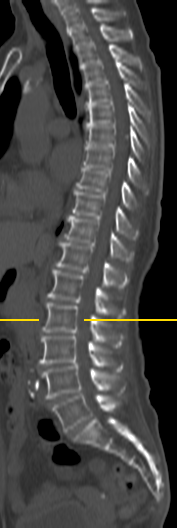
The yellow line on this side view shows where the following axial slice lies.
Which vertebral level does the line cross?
The line runs through the body of L2.
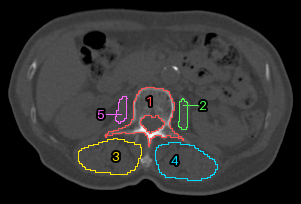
Axial CT, bone window.
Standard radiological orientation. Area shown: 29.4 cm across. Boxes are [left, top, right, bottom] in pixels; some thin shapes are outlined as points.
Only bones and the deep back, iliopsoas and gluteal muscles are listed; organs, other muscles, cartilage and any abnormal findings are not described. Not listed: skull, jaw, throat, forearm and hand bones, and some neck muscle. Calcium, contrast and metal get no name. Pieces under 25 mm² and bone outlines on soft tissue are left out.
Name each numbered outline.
1: L2 vertebra
2: left psoas
3: right deep back muscles
4: left deep back muscles
5: right psoas
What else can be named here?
Part of L1: [141, 154, 150, 166]
Left 11th rib: [265, 113, 269, 126]
Right 10th rib: [28, 61, 35, 78]
Right 11th rib: [31, 105, 35, 121]